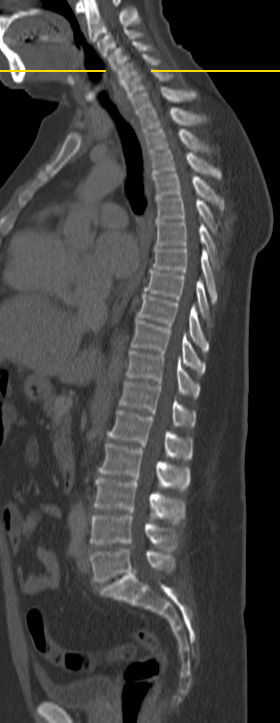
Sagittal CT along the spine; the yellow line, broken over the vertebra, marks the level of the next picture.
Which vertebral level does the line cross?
The line crosses the C5 vertebral body.
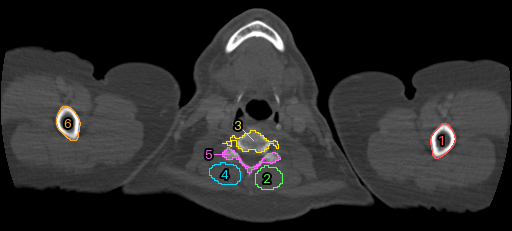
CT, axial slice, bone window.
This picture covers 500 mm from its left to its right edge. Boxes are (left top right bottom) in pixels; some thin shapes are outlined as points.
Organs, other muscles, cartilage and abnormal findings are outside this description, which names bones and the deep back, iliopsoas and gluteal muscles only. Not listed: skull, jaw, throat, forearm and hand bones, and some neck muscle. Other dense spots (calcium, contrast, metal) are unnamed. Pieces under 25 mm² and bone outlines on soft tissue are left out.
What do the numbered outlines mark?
1: left humerus
2: left deep back muscles (part)
3: C5 vertebra
4: right deep back muscles (part)
5: C6 vertebra
6: right humerus